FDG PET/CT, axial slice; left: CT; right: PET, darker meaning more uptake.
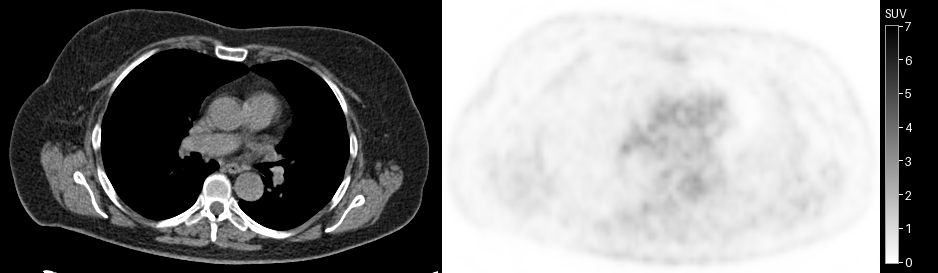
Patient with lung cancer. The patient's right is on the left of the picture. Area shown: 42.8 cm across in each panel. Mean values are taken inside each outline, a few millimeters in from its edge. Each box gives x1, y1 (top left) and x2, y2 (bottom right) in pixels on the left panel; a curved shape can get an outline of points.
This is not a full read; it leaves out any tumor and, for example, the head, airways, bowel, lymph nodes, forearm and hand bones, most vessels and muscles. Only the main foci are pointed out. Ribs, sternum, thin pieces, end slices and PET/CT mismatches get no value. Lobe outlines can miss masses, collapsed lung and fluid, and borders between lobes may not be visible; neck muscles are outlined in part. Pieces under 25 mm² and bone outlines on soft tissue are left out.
The slice passes through the chest.
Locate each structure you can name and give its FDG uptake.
The left lower lobe is at x1=240 y1=176 x2=340 y2=229, SUVmean about 0.7. Right lower lobe, x1=103 y1=150 x2=217 y2=218, SUVmean about 0.5. Right middle lobe: x1=127 y1=97 x2=174 y2=144. Left upper lobe x1=252 y1=60 x2=348 y2=179: SUVmean about 0.4. Right upper lobe, x1=101 y1=50 x2=246 y2=153, SUVmean about 0.4. Aorta, x1=209 y1=97 x2=243 y2=129 and x1=235 y1=173 x2=263 y2=201, SUVmean about 2.0. The pulmonary artery is at x1=186 y1=133 x2=236 y2=155, SUVmean about 1.9. Main pulmonary artery, x1=249 y1=93 x2=277 y2=127, SUVmean about 1.9. Left deep back muscles, x1=218 y1=224 x2=251 y2=243, SUVmean about 1.0. Right deep back muscles x1=180 y1=220 x2=209 y2=239: SUVmean about 1.0. Left scapula: x1=326 y1=195 x2=364 y2=231. The right scapula is at x1=73 y1=172 x2=105 y2=216. Sternum: x1=215 y1=45 x2=247 y2=60. The vertebrae (parts of two levels) are at x1=204 y1=176 x2=229 y2=190 and outline 206,197 226,199 229,213 242,220 245,229 233,224 228,216 220,218 220,214 224,212 224,202 219,199 213,199 208,205 208,210 214,218 201,215 194,223 186,223 190,217 201,215 and x1=210 y1=222 x2=217 y2=239. The right ribs are at x1=110 y1=51 x2=152 y2=92 and x1=92 y1=125 x2=100 y2=150 and x1=98 y1=170 x2=123 y2=210 and outline 199,197 202,199 202,205 184,221 173,225 161,224 188,210. Left ribs: x1=324 y1=79 x2=346 y2=113 and x1=350 y1=134 x2=356 y2=156 and x1=329 y1=177 x2=348 y2=210 and outline 233,200 259,225 277,233 289,233 289,235 272,236 255,231 232,210.